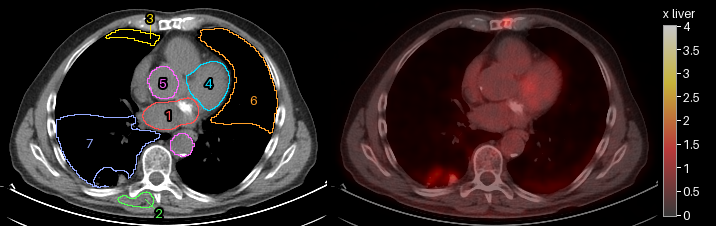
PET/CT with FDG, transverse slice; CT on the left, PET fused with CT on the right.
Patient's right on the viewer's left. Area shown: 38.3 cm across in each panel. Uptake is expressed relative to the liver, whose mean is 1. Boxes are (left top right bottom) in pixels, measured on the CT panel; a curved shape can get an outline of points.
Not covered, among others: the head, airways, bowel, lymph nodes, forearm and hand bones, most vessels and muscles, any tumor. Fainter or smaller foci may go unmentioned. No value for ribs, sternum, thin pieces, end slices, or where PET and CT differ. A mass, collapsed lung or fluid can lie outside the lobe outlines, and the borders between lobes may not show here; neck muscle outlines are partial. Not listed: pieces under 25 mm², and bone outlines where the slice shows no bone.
The slice passes through the chest.
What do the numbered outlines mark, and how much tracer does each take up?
1: left atrium, about 0.7 x liver
2: right paraspinal muscles, about 0.4 x liver
3: upper lobe of the right lung
4: heart muscle, about 1.0 x liver
5: aorta, about 0.7 x liver
6: upper lobe of the left lung, about 0.2 x liver
7: lower lobe of the right lung, about 0.3 x liver
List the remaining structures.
Lower lobe of the left lung: (177 120 270 192); about 0.3 x liver
Middle lobe of the right lung: (55 37 153 118); about 0.2 x liver
Right atrium: (128 58 148 98); about 0.7 x liver
Left ventricle: (183 84 189 92)
Right ventricle: (164 38 200 74); about 0.6 x liver
Left paraspinal muscles: (162 193 194 208)
Left scapula: (267 145 294 177)
Right scapula: (31 145 58 175)
Sternum: (158 18 184 29)
Vertebrae (parts of two levels): (129 145 181 198) and (154 194 159 201); about 0.6 x liver
Right ribs: (64 44 88 71) and (48 96 54 111) and (48 121 55 137) and (54 148 65 168) and (83 188 119 196)
Left ribs: (265 57 279 88) and (275 108 284 125) and (265 139 276 157) and (239 169 259 190) and (185 188 211 201)
There is a focus of increased uptake in the chest, right of the midline, next to the lower lobe of the right lung (up to 1.7 x liver), at (117 174 124 179). There is a focus of increased uptake in the right lung field, in or next to the lower lobe of the right lung (up to 1.6 x liver), at (98 171 108 182).